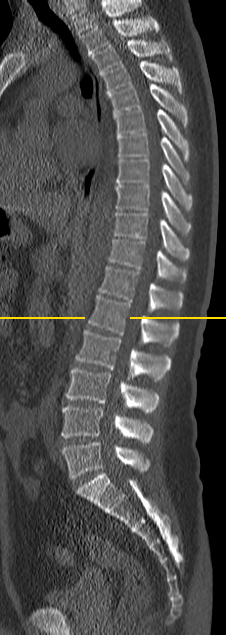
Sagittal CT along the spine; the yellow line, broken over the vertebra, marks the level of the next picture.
The line crosses the L1 vertebral body.
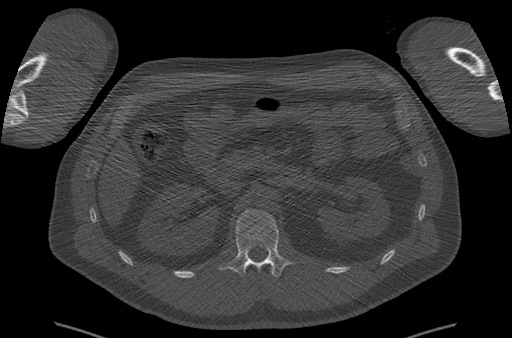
Transverse CT slice, bone window.
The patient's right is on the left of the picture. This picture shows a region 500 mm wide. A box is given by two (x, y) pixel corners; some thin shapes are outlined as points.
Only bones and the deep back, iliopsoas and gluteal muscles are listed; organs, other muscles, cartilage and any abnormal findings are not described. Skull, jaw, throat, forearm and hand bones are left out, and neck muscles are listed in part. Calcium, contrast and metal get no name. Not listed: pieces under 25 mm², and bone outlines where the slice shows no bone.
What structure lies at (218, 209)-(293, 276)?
L1 vertebra.
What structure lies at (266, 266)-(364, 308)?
Left deep back muscles.
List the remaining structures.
Left 10th rib: (418, 204)-(424, 219)
Right 11th rib: (118, 250)-(133, 265)
Left 11th rib: (381, 249)-(394, 263)
Right psoas: (224, 243)-(231, 253)
Right deep back muscles: (152, 274)-(256, 311)
Left 9th rib: (418, 153)-(427, 165)
Right 10th rib: (91, 207)-(96, 222)
Right humerus: (4, 111)-(25, 127)
Left 12th rib: (326, 267)-(348, 273)
Right 9th rib: (87, 161)-(97, 176)
Right 12th rib: (174, 270)-(194, 277)